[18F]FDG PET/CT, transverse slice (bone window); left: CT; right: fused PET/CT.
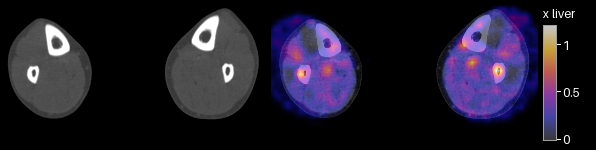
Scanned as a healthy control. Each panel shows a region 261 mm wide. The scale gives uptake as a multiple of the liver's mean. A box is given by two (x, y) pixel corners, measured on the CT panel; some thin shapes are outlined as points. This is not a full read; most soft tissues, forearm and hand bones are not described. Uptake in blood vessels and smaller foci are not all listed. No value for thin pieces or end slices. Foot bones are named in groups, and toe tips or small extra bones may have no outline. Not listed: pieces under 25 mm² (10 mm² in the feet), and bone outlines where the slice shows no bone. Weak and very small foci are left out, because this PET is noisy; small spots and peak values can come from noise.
Lower legs.
Outlined structures:
Left fibula: (222, 62)-(234, 83)
Right fibula: (26, 65)-(39, 83)
Left tibia: (191, 14)-(219, 52); mean uptake 0.3 times the liver's
Right tibia: (44, 23)-(69, 57); mean uptake 0.4 times the liver's